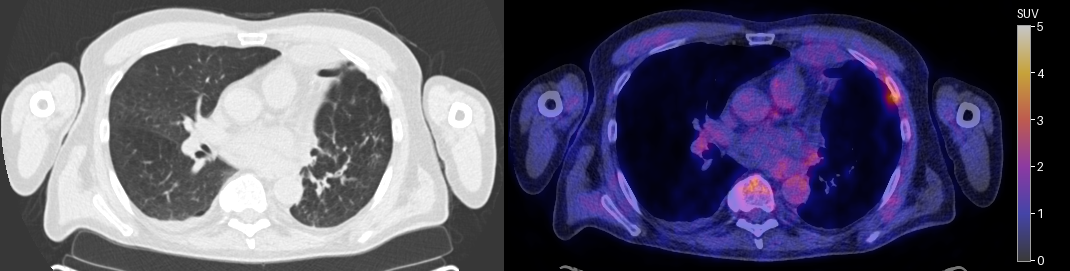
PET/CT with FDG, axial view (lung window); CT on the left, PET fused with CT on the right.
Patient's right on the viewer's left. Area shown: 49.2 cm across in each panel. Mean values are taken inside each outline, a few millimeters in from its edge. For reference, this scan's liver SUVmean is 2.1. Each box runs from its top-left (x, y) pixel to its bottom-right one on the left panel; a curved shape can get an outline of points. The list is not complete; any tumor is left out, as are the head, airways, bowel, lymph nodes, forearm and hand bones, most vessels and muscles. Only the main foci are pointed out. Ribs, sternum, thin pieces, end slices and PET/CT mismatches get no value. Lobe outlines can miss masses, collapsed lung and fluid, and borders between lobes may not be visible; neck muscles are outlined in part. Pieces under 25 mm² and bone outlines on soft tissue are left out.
Thoracic level.
[{"structure": "left lower lobe", "location": "(289, 127) to (391, 227)", "uptake": "SUVmean 0.4, well below the liver"}, {"structure": "right lower lobe", "location": "(109, 127) to (236, 226)", "uptake": "SUVmean 0.3, well below the liver"}, {"structure": "right middle lobe", "location": "(109, 90) to (199, 144)", "uptake": "SUVmean 0.2, well below the liver"}, {"structure": "left upper lobe", "location": "(312, 60) to (391, 153)", "uptake": "SUVmean 0.4, well below the liver"}, {"structure": "right upper lobe", "location": "(109, 43) to (280, 116)", "uptake": "SUVmean 0.3, well below the liver"}, {"structure": "left atrium", "location": "(228, 128) to (290, 164)", "uptake": "SUVmean 1.2, below the liver"}, {"structure": "aorta", "location": "(223, 88) to (260, 121) and (274, 176) to (302, 204)", "uptake": "SUVmean 1.6, below the liver"}, {"structure": "junction of the right ventricular outflow tract and the main pulmonary artery", "location": "(261, 67) to (297, 106)", "uptake": "SUVmean 1.3, below the liver"}, {"structure": "left deep back muscles", "location": "(257, 230) to (300, 249)", "uptake": "SUVmean 0.9"}, {"structure": "right deep back muscles", "location": "(203, 230) to (245, 249)", "uptake": "SUVmean 0.9"}, {"structure": "left humerus", "location": "(449, 102) to (471, 127)", "uptake": "SUVmean 0.4"}, {"structure": "right humerus", "location": "(30, 91) to (54, 116)", "uptake": "SUVmean 0.6"}, {"structure": "left scapula", "location": "(360, 232) to (370, 240)"}, {"structure": "right scapula", "location": "outline (96, 195) (122, 223) (131, 229) (129, 234) (124, 234) (96, 207) (93, 200)"}, {"structure": "sternum", "location": "(237, 33) to (266, 44)"}, {"structure": "vertebrae (parts of two levels)", "location": "(229, 176) to (265, 212) and (229, 219) to (270, 235) and (248, 239) to (253, 247)", "uptake": "SUVmean 2.1"}, {"structure": "right ribs", "location": "(141, 40) to (173, 53) and (106, 73) to (122, 93) and (100, 120) to (108, 141) and (111, 173) to (133, 213) and (221, 208) to (229, 220)"}, {"structure": "left ribs", "location": "(341, 50) to (368, 69) and (378, 77) to (391, 99) and (392, 120) to (402, 141) and (371, 170) to (391, 209)"}]
There is a focus of increased uptake in the chest, left of the midline, next to a left rib and the left upper lobe (peak SUV 3.3 in this picture), at (379, 93) to (389, 102).